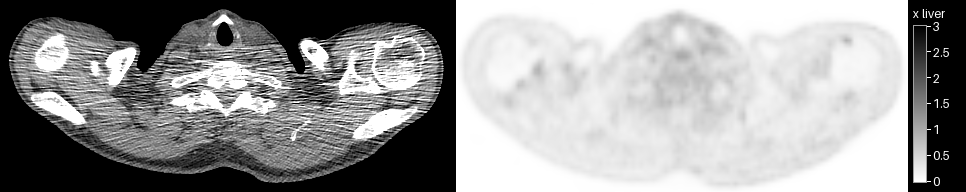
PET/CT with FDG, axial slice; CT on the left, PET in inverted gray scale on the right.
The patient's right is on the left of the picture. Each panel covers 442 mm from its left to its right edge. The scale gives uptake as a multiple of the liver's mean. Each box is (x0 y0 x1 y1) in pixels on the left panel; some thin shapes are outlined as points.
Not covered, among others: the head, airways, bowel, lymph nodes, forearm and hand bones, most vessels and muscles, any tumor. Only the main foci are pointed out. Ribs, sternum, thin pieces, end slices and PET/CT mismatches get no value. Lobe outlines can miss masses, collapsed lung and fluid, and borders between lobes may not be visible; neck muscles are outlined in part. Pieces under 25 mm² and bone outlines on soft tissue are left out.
Level of the thoracic inlet.
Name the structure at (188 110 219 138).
Right deep back muscles, mean uptake 0.4 times the liver's.
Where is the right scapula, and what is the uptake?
At (33 89 84 124) and (73 60 105 83); mean uptake 0.4 times the liver's.
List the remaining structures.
Left clavicle: (301 40 327 71); mean uptake 0.1 times the liver's
Right ribs: (171 73 204 86) and (171 95 193 106)
Left humerus: (372 36 424 89); mean uptake 0.1 times the liver's
Left scapula: (338 51 384 94) and (353 108 414 139); mean uptake 0.3 times the liver's
Right humerus: (33 33 69 76); mean uptake 0.1 times the liver's
Left deep back muscles: (231 110 259 142); mean uptake 0.5 times the liver's
Left ribs: (255 74 279 87) and (265 100 275 107)
Right clavicle: (104 47 135 84); mean uptake 0.3 times the liver's
Vertebrae (parts of three levels): (214 62 238 69) and (208 70 246 87) and (187 91 218 110) and (231 93 267 113); mean uptake 0.7 times the liver's